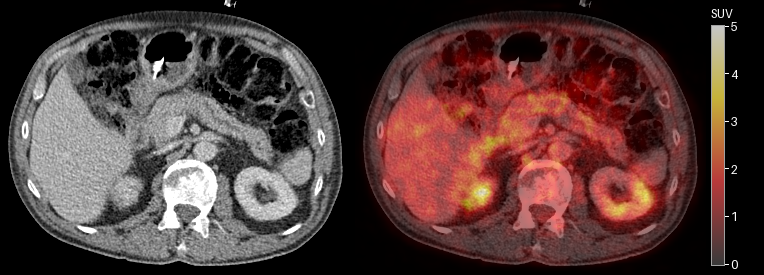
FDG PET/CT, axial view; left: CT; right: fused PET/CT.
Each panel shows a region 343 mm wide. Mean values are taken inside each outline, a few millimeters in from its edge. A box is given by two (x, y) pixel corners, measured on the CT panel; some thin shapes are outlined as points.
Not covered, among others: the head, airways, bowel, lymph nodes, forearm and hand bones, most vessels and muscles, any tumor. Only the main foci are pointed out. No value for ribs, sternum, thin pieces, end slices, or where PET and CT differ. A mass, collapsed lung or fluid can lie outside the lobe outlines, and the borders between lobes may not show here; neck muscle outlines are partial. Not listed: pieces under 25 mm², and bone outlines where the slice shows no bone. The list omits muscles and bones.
Abdominal level.
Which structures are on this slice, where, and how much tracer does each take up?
Gallbladder, (66, 59)-(82, 83), SUVmean 1.0. Left kidney, (234, 167)-(296, 220), SUVmean 2.1. Right kidney, (111, 176)-(141, 206), SUVmean 3.6. Liver, (30, 67)-(132, 222), SUVmean 1.7. The pancreas is at outline (193, 93) (213, 99) (237, 121) (266, 133) (272, 146) (272, 157) (269, 160) (257, 157) (247, 141) (211, 128) (196, 111) (180, 112) (171, 117) (167, 121) (167, 131) (175, 135) (157, 143) (145, 128) (147, 116) (157, 99), SUVmean 1.8. The spleen is at (280, 149)-(312, 185). Stomach, (136, 30)-(198, 101), SUVmean 0.6. The aorta is at (193, 141)-(216, 160), SUVmean 1.7. Inferior vena cava at (153, 144)-(172, 154). Portal and splenic vein at (168, 116)-(184, 134).
On PET there is increased uptake at (121, 188)-(132, 195), in or next to the right kidney (peak SUV 4.7 in this picture).